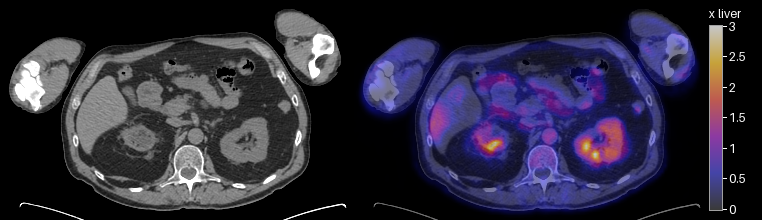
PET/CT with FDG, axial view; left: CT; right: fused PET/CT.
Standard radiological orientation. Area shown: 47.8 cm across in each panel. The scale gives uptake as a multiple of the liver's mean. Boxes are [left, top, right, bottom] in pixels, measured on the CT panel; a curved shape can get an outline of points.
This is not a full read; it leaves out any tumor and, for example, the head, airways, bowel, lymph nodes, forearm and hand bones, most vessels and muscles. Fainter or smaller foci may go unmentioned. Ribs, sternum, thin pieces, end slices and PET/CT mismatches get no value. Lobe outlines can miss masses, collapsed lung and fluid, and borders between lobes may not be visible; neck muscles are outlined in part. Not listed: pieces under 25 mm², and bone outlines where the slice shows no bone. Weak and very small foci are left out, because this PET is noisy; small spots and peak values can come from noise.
Abdominal level.
Left adrenal gland at [209, 118, 220, 126]. The gallbladder is at [122, 86, 135, 104]. Left kidney, [220, 117, 267, 162], mean uptake 1.6 times the liver's. Right kidney, [122, 126, 154, 150], mean uptake 1.3 times the liver's. Liver, [76, 75, 127, 153], mean uptake on this slice 0.7 times the whole liver's mean. Pancreas [162, 94, 190, 115]: mean uptake 0.7 times the liver's. The aorta is at [187, 128, 202, 144], mean uptake 1.1 times the liver's. Inferior vena cava, [166, 117, 181, 126], mean uptake 0.7 times the liver's. Portal and splenic vein at [177, 104, 190, 114]. The left deep back muscles are at [194, 182, 239, 202], mean uptake 0.4 times the liver's. Right deep back muscles [138, 186, 187, 202]: mean uptake 0.4 times the liver's. Left humerus [308, 34, 333, 77]: mean uptake 0.4 times the liver's. Right humerus, [19, 69, 43, 109], mean uptake 0.3 times the liver's. Vertebra, outline 188,145 197,147 201,152 203,172 218,178 219,181 212,179 193,181 190,190 186,182 160,185 175,172 176,151, mean uptake 0.8 times the liver's. The right ribs are at [73, 100, 78, 108] and [73, 135, 77, 146] and [95, 171, 103, 179] and [130, 187, 142, 191]. The left ribs are at [278, 72, 284, 82] and [292, 95, 298, 105] and [295, 132, 300, 145] and [264, 175, 275, 183] and [233, 183, 244, 188].
Increased uptake in or close to the left kidney lies at [228, 141, 235, 151] and [237, 151, 244, 159]; brightest of these: peak over 3 x liver, where the scale ends. On PET there is increased uptake at [132, 141, 146, 150], in or next to the right kidney (peak uptake 2.8 times the liver's mean).